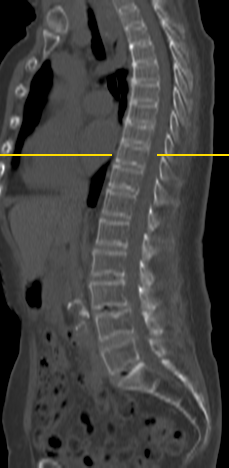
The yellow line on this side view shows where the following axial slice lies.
The line runs through the body of T10.
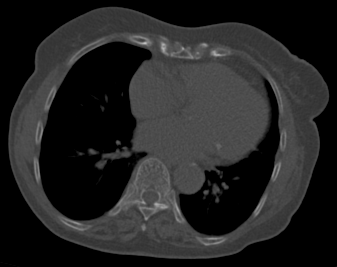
Axial CT, bone window.
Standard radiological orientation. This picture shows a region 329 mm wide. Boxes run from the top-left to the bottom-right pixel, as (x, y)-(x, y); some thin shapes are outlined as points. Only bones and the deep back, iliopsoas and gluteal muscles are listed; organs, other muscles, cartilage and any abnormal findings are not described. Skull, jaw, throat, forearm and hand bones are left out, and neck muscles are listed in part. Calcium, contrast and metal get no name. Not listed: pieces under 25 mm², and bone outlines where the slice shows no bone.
The part of T9 is at (137, 204)-(163, 218). T10: (124, 158)-(170, 209). The left rib 5 is at (269, 79)-(282, 112). Left rib 6: (280, 130)-(285, 151). The left rib 7 is at (271, 162)-(280, 181). Left rib 8: (254, 195)-(265, 217). The left rib 9 is at (197, 236)-(223, 245). The left rib 10 is at (169, 192)-(184, 223). Right rib 5: (67, 39)-(103, 65). Right rib 6 at (44, 87)-(56, 111). Right rib 7: (35, 122)-(42, 145). Right rib 8 at (34, 158)-(39, 183). Right rib 9: (61, 218)-(91, 229). Right rib 10 at (109, 186)-(132, 215). Sternum at (166, 45)-(196, 58). The left paraspinal muscles are at (151, 215)-(183, 238). Right paraspinal muscles at (109, 210)-(140, 231).